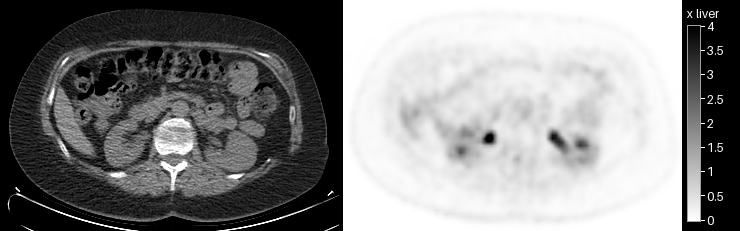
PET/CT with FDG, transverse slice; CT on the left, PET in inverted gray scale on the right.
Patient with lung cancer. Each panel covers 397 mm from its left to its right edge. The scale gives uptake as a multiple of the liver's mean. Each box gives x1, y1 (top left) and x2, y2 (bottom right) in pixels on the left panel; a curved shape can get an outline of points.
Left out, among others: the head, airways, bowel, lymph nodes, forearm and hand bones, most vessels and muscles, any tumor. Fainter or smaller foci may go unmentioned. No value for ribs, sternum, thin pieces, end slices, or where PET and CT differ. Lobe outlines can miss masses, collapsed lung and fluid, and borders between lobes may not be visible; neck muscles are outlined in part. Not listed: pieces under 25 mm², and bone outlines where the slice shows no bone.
The slice passes through the abdomen.
Structures:
Left kidney: x1=204 y1=132 x2=256 y2=170; mean uptake 1.5 times the liver's
Right kidney: x1=105 y1=120 x2=143 y2=166; mean uptake 1.4 times the liver's
Liver: x1=53 y1=88 x2=95 y2=156; mean uptake on this slice 0.8 times the whole liver's mean
Aorta: x1=171 y1=101 x2=189 y2=116; mean uptake 0.9 times the liver's
Inferior vena cava: x1=145 y1=110 x2=159 y2=122
Left deep back muscles: x1=178 y1=170 x2=223 y2=196; mean uptake 0.4 times the liver's
Right deep back muscles: x1=126 y1=172 x2=168 y2=193; mean uptake 0.4 times the liver's
Left psoas: x1=193 y1=148 x2=198 y2=157
Right psoas: x1=151 y1=149 x2=155 y2=156
Vertebrae (parts of two levels): x1=161 y1=119 x2=188 y2=128 and x1=155 y1=142 x2=191 y2=154 and x1=161 y1=162 x2=185 y2=189
Right ribs: x1=48 y1=93 x2=52 y2=102 and x1=58 y1=139 x2=68 y2=156 and x1=109 y1=172 x2=124 y2=176
Left ribs: x1=290 y1=107 x2=294 y2=120 and x1=228 y1=174 x2=243 y2=178
Increased uptake in or close to the left kidney lies at x1=206 y1=131 x2=223 y2=150 and x1=233 y1=140 x2=244 y2=148; brightest of these: peak uptake 3.8 times the liver's mean. Increased uptake in or close to the right kidney lies at x1=114 y1=147 x2=122 y2=155 and x1=139 y1=131 x2=151 y2=144; brightest of these: peak over 4 x liver, where the scale ends.